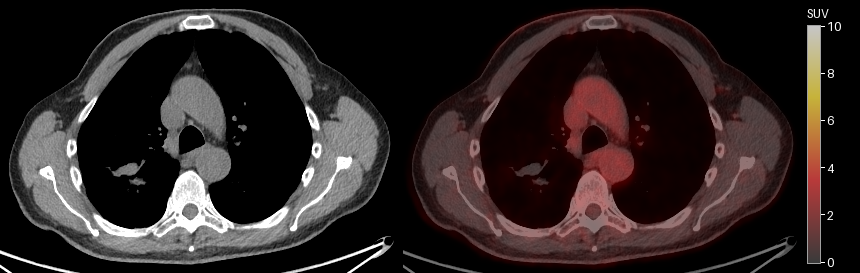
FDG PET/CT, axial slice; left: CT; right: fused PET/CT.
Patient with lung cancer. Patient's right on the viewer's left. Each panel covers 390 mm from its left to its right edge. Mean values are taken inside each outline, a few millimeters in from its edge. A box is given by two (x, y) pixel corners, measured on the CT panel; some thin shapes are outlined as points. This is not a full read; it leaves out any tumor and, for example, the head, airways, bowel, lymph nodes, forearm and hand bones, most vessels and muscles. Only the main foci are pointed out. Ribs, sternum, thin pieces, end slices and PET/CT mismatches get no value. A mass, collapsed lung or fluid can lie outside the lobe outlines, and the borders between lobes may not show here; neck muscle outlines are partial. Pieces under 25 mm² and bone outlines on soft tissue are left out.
The slice passes through the chest.
Lower lobe of the left lung (209, 162)-(303, 223): mean SUV 0.5. The lower lobe of the right lung is at (87, 170)-(177, 227), mean SUV 0.5. The upper lobe of the left lung is at (197, 30)-(311, 166), mean SUV 0.4. The upper lobe of the right lung is at (77, 30)-(194, 193), mean SUV 0.4. The aorta is at (174, 76)-(223, 129) and (195, 147)-(230, 182), mean SUV 2.2. Left paraspinal muscles (196, 227)-(224, 246): mean SUV 1.0. Right paraspinal muscles, (159, 228)-(187, 246), mean SUV 1.2. The left scapula is at outline (339, 157) (349, 157) (351, 159) (349, 165) (337, 171) (328, 190) (320, 199) (300, 213) (295, 229) (291, 229) (300, 210) (326, 189) (335, 172). The right scapula is at outline (47, 166) (53, 172) (57, 191) (75, 211) (89, 222) (97, 231) (97, 235) (91, 232) (80, 216) (64, 204) (55, 191) (53, 182) (40, 173) (40, 170). The sternum is at (181, 15)-(214, 29). Vertebrae (parts of two levels), (179, 172)-(200, 180) and outline (178, 180) (187, 186) (196, 181) (202, 183) (204, 209) (225, 230) (220, 232) (200, 224) (191, 231) (177, 225) (160, 236) (154, 234) (175, 211) (172, 193), mean SUV 1.3. Right ribs at (78, 99)-(95, 123) and (67, 141)-(75, 157) and (71, 168)-(80, 191) and outline (169, 199) (172, 204) (171, 213) (153, 231) (144, 235) (110, 233) (95, 217) (122, 228) (147, 228) (161, 220). The left ribs are at (306, 108)-(318, 130) and (312, 144)-(320, 157) and (302, 169)-(312, 186) and (206, 197)-(234, 227) and outline (282, 209) (286, 210) (283, 216) (270, 226) (237, 228) (260, 222).